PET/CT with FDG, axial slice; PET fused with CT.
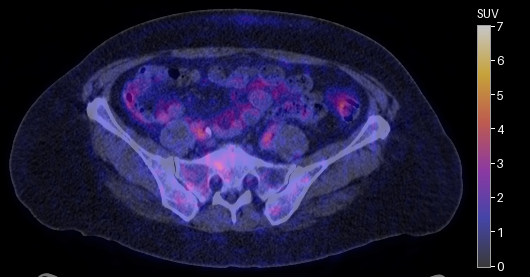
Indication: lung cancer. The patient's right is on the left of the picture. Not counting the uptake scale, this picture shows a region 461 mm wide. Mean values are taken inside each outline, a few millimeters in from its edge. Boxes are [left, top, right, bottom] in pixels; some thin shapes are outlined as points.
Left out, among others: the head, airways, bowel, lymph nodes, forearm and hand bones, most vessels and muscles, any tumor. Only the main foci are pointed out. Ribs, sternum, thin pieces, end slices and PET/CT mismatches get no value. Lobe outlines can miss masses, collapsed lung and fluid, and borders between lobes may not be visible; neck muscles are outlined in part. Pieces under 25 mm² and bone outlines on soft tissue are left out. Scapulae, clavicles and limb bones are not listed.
Pelvis.
| Structure | Location | Uptake |
|---|---|---|
| left iliac artery | [269, 125, 277, 133] | - |
| right iliac artery | [192, 122, 199, 128] | - |
| left iliac vein | [260, 137, 272, 150] | - |
| right iliac vein | [195, 128, 205, 139] | - |
| left deep back muscles | [240, 205, 263, 230] | SUVmean 0.8 |
| right deep back muscles | [197, 205, 228, 230] | SUVmean 0.9 |
| left gluteus maximus | [298, 188, 360, 222] | SUVmean 0.6 |
| right gluteus maximus | outline 107,174 145,194 166,212 168,218 149,218 116,198 104,184 | SUVmean 0.5 |
| left gluteus medius | [307, 142, 382, 198] | SUVmean 0.7 |
| right gluteus medius | outline 92,125 100,126 120,140 151,174 157,190 149,191 129,181 104,159 93,147 90,138 | SUVmean 0.8 |
| left psoas | [272, 125, 306, 156] | SUVmean 1.0 |
| left iliacus | outline 358,128 356,136 331,155 311,162 300,161 317,149 343,139 | SUVmean 0.8 |
| right iliopsoas | [123, 119, 196, 155] | SUVmean 1.1 |
| left hip bone | outline 377,114 388,123 386,136 330,162 312,180 296,210 285,221 272,224 264,213 267,200 287,187 293,168 303,168 334,156 357,138 370,116 | SUVmean 1.4 |
| right hip bone | outline 96,97 105,97 112,118 138,145 155,156 172,157 174,178 196,199 197,210 191,219 186,221 163,204 160,186 140,154 120,136 87,115 87,105 | SUVmean 1.4 |
| sacrum | [175, 145, 292, 221] | SUVmean 1.8 |